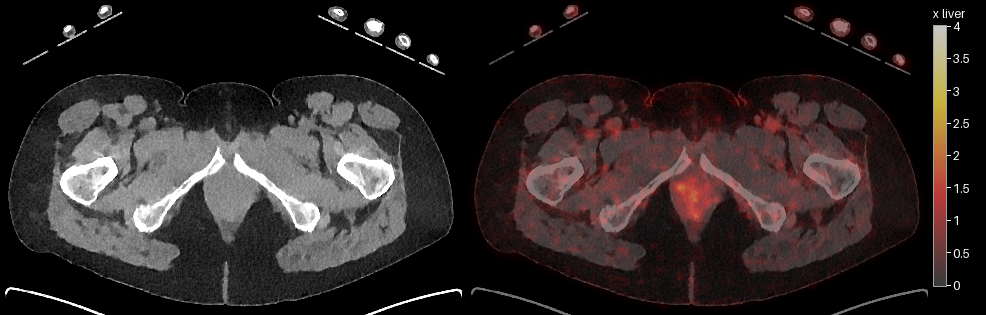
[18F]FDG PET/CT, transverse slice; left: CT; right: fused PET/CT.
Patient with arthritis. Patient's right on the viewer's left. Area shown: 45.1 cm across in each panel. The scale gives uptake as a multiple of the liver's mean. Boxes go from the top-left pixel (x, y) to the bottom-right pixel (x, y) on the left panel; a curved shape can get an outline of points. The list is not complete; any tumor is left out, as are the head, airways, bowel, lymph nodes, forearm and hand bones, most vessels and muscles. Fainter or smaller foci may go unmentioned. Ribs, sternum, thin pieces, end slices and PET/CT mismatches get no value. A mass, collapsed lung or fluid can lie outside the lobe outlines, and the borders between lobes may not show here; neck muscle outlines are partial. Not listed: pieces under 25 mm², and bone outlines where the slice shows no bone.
The slice passes through the pelvis.
Left gluteus maximus (281, 197) to (402, 269): mean uptake 0.2 times the liver's. The right gluteus maximus is at (51, 201) to (176, 266), mean uptake 0.2 times the liver's. Left iliopsoas, (323, 133) to (342, 154), mean uptake 0.4 times the liver's. The right iliopsoas is at (111, 135) to (131, 159), mean uptake 0.2 times the liver's. The left ischium and pubic bone are at outline (232, 146) (237, 146) (240, 156) (252, 169) (262, 173) (286, 195) (317, 207) (319, 220) (310, 233) (295, 226) (286, 207) (267, 188) (235, 168), mean uptake 0.4 times the liver's. Right ischium and pubic bone outline (218, 144) (225, 155) (225, 163) (180, 194) (168, 207) (157, 228) (140, 231) (134, 222) (135, 209) (154, 204) (173, 193) (206, 166): mean uptake 0.4 times the liver's. The left femur is at (338, 152) to (393, 199), mean uptake 0.3 times the liver's. Right femur (60, 156) to (117, 204): mean uptake 0.4 times the liver's.